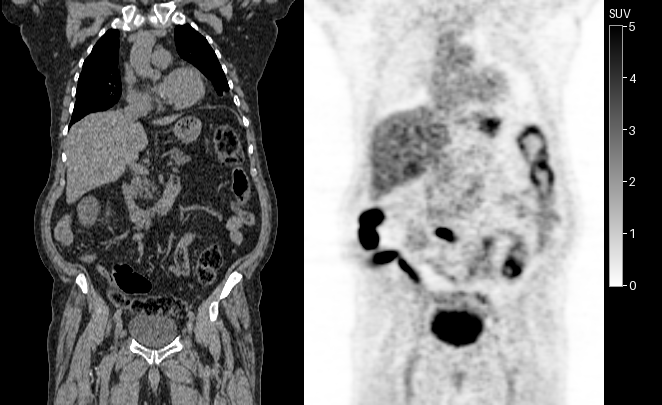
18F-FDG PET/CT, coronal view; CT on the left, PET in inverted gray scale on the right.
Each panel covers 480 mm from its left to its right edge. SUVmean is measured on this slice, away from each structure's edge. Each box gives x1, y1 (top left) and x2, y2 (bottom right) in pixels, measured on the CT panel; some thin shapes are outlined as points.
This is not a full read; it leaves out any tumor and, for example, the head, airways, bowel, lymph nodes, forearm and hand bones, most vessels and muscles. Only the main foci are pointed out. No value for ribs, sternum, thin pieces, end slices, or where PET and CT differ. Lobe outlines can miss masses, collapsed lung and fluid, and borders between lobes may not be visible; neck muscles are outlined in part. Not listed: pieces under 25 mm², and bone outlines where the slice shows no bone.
The plane lies in the middle of the trunk.
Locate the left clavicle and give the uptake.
At x1=154 y1=2 x2=174 y2=23; SUVmean about 1.3.
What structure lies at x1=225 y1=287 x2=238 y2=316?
Left gluteus minimus.
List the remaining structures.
Left external iliac or femoral vein: x1=186 y1=319 x2=191 y2=333
Left pubic bone: x1=155 y1=337 x2=181 y2=363; SUVmean about 1.4
Left external iliac or femoral artery: x1=187 y1=311 x2=193 y2=320
Myocardium: outline 180,66 196,69 205,90 204,95 196,104 184,110 176,110 168,106 168,103 169,105 186,103 196,95 196,84 189,74 184,74 183,72 182,74 168,76 170,69; SUVmean about 1.3
Right atrium: x1=127 y1=81 x2=149 y2=108; SUVmean about 2.1
Left atrium: x1=152 y1=77 x2=168 y2=98
Pulmonary artery: x1=152 y1=49 x2=169 y2=65; SUVmean about 2.3
Portal and splenic vein: x1=130 y1=161 x2=147 y2=173 and x1=166 y1=161 x2=171 y2=164
Right lower lobe: outline 105,107 109,107 109,108 107,108 106,109 106,110 98,110 97,111 90,111 89,112 89,113 86,113 85,114 85,115 84,115 83,116 83,117 81,117 80,118 80,119 78,119 77,120 77,121 74,121 73,122 73,123 72,123 71,124 71,125 68,126 69,126 70,125 70,120 71,119 71,116 72,115 72,112 85,112 86,111 96,111 97,110 97,109 104,109 105,108
Aorta: x1=130 y1=34 x2=158 y2=81; SUVmean about 2.1
Right ilium: x1=76 y1=274 x2=86 y2=291; SUVmean about 1.2
Sternum: x1=133 y1=15 x2=143 y2=25 and x1=150 y1=15 x2=157 y2=23
Left upper lobe: x1=174 y1=24 x2=228 y2=95; SUVmean about 0.5
Left ilium: outline 232,272 240,274 240,278 224,297 220,297 227,286 227,279 and x1=210 y1=302 x2=217 y2=320; SUVmean about 1.0
Right external iliac or femoral vein: x1=115 y1=317 x2=122 y2=342
Left iliopsoas: x1=196 y1=277 x2=226 y2=357; SUVmean about 0.9
Liver: x1=65 y1=111 x2=147 y2=203 and x1=152 y1=116 x2=179 y2=125; SUVmean about 2.8
Stomach: x1=173 y1=116 x2=200 y2=141; SUVmean about 3.1; in or next to it: peak over SUV 5, where the scale ends
Urinary bladder: x1=128 y1=315 x2=176 y2=346; peak over SUV 5, where the scale ends
Left ventricle: x1=166 y1=73 x2=195 y2=104; SUVmean about 2.1
Left gluteus medius: x1=239 y1=300 x2=242 y2=310
Left ribs: x1=172 y1=13 x2=184 y2=23 and x1=191 y1=22 x2=196 y2=29 and x1=206 y1=36 x2=212 y2=42 and x1=215 y1=51 x2=220 y2=57 and x1=222 y1=66 x2=226 y2=72 and x1=229 y1=81 x2=231 y2=89 and x1=234 y1=96 x2=238 y2=106 and x1=243 y1=116 x2=247 y2=126 and x1=249 y1=144 x2=251 y2=153
Pancreas: x1=131 y1=172 x2=151 y2=198 and x1=167 y1=148 x2=190 y2=164; SUVmean about 1.7
Right clavicle: x1=122 y1=6 x2=134 y2=21; SUVmean about 1.1
Right middle lobe: x1=73 y1=73 x2=120 y2=111; SUVmean about 0.5
Right external iliac or femoral artery: x1=114 y1=309 x2=120 y2=320
Right iliopsoas: x1=88 y1=291 x2=111 y2=348; SUVmean about 0.9
Right upper lobe: x1=78 y1=30 x2=118 y2=85; SUVmean about 0.5
Right pubic bone: x1=130 y1=339 x2=152 y2=363; SUVmean about 1.2
Right ribs: x1=112 y1=19 x2=118 y2=27 and x1=98 y1=30 x2=104 y2=35 and x1=87 y1=45 x2=91 y2=53 and x1=79 y1=60 x2=83 y2=66 and x1=74 y1=73 x2=78 y2=81 and x1=71 y1=88 x2=75 y2=96 and x1=70 y1=103 x2=72 y2=113 and x1=63 y1=126 x2=67 y2=134 and x1=62 y1=152 x2=64 y2=160
Inferior vena cava: x1=123 y1=105 x2=146 y2=121; SUVmean about 1.8
A focus of increased uptake lies in the lower chest or upper abdomen, left of the midline, at x1=219 y1=127 x2=233 y2=134; peak over SUV 5, where the scale ends.
There is also increased uptake at x1=54 y1=208 x2=79 y2=248, x1=68 y1=251 x2=113 y2=282, x1=201 y1=257 x2=216 y2=276, x1=131 y1=227 x2=149 y2=241, x1=233 y1=161 x2=248 y2=181 and x1=227 y1=174 x2=233 y2=183 (brightest of these: peak over SUV 5, where the scale ends), outside the named organs.